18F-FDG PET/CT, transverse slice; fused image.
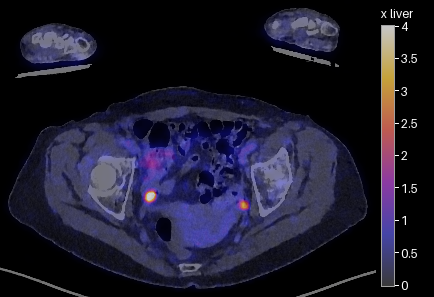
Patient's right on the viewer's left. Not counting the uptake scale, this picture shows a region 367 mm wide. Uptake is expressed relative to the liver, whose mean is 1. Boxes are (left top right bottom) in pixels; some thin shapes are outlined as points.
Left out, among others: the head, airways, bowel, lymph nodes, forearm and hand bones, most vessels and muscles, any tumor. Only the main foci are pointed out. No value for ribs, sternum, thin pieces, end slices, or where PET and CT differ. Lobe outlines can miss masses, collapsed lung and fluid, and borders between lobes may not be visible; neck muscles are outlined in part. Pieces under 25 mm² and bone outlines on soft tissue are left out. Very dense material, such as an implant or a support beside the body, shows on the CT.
Pelvis.
On this slice:
Left external iliac or femoral artery: (245 139 256 152)
Right external iliac or femoral artery: (119 137 126 144)
Left external iliac or femoral vein: (239 148 247 164)
Right external iliac or femoral vein: (127 142 138 153)
Left gluteus maximus: outline 327,190 332,194 329,209 312,226 244,263 224,269 217,266 231,251 257,234 306,210; mean uptake 0.2 times the liver's
Right gluteus maximus: outline 50,190 63,204 138,242 163,261 169,272 156,272 106,241 65,223 51,204; mean uptake 0.2 times the liver's
Left gluteus medius: (285 137 332 212); mean uptake 0.2 times the liver's
Right gluteus medius: (48 150 73 201); mean uptake 0.3 times the liver's
Left gluteus minimus: outline 301,139 306,142 307,148 303,181 292,203 281,209 293,179 297,142; mean uptake 0.3 times the liver's
Right gluteus minimus: outline 73,154 75,154 73,166 86,185 93,203 82,198 68,178 68,162
Left iliopsoas: (254 127 290 159); mean uptake 0.3 times the liver's
Right iliopsoas: (91 128 124 155); mean uptake 0.2 times the liver's
Left ilium and acetabulum: (251 147 293 217); mean uptake 0.4 times the liver's
Right ilium and acetabulum: (89 155 134 220); mean uptake 0.2 times the liver's
Coccyx or lowest sacrum: (178 264 199 272)
Right femur: (88 163 118 189)
There is increased uptake at (145 191 155 201) and (240 201 247 208) (highest among them: peak above 4 times the liver's mean, the top of the scale).